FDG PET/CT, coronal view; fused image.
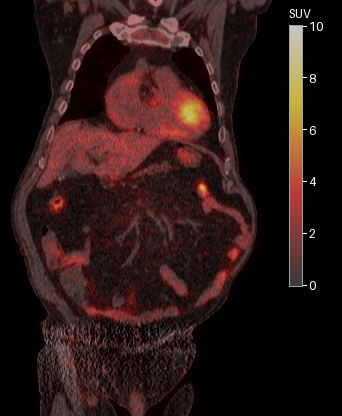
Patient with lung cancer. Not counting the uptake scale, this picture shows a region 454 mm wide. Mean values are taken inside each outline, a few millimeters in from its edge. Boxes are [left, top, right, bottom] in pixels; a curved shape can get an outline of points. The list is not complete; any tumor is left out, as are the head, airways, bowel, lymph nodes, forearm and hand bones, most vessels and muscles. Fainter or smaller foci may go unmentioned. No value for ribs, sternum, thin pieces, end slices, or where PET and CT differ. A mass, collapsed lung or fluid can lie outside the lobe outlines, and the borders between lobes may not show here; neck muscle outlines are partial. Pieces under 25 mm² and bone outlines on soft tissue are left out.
The plane lies in the front part of the trunk.
[{"structure": "gallbladder", "location": "[59, 167, 76, 177]", "uptake": "SUVmean 0.8"}, {"structure": "liver", "location": "[36, 122, 160, 186]", "uptake": "SUVmean 2.1"}, {"structure": "right middle lobe", "location": "[60, 77, 105, 121]", "uptake": "SUVmean 0.4"}, {"structure": "left upper lobe", "location": "outline 183,49 190,49 201,58 213,92 216,111 207,106 205,102 207,97 202,90 181,70 173,59 172,54", "uptake": "SUVmean 0.5"}, {"structure": "right upper lobe", "location": "[76, 36, 127, 78]", "uptake": "SUVmean 0.5"}, {"structure": "pancreas", "location": "[132, 159, 169, 177]", "uptake": "SUVmean 1.3"}, {"structure": "stomach", "location": "[177, 146, 201, 166] and [115, 174, 122, 177]", "uptake": "SUVmean 2.3"}, {"structure": "myocardium", "location": "[174, 92, 210, 132]", "uptake": "SUVmean 5.6"}, {"structure": "right atrium", "location": "[106, 75, 141, 128]", "uptake": "SUVmean 2.0"}, {"structure": "left ventricle", "location": "[191, 111, 203, 125]"}, {"structure": "right ventricle", "location": "[136, 75, 199, 140]", "uptake": "SUVmean 2.3"}, {"structure": "aorta", "location": "[136, 60, 146, 76]"}, {"structure": "portal and splenic vein", "location": "[92, 150, 103, 158]"}, {"structure": "pulmonary artery", "location": "[155, 67, 172, 78]"}, {"structure": "left clavicle", "location": "[161, 17, 177, 33]", "uptake": "SUVmean 1.3"}, {"structure": "right clavicle", "location": "[128, 15, 143, 25]", "uptake": "SUVmean 1.8"}, {"structure": "sternum", "location": "[129, 22, 170, 46]"}, {"structure": "right ribs", "location": "[93, 30, 100, 38] and [80, 43, 88, 53] and [71, 58, 79, 68] and [65, 81, 72, 89] and [59, 101, 66, 113] and [46, 126, 53, 140]"}, {"structure": "left ribs", "location": "[195, 47, 202, 55] and [206, 64, 213, 74] and [212, 82, 217, 93] and [216, 103, 221, 113] and [219, 126, 224, 141]"}]
Further areas of uptake in the abdomen or pelvis: [198, 184, 205, 194] and [54, 202, 59, 209]; highest among them: peak SUV 7.1 in this picture.